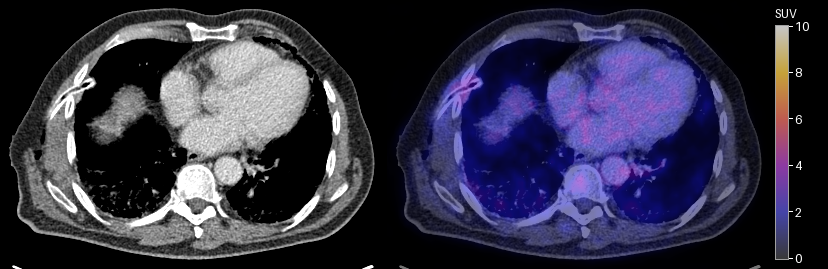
PET/CT with FDG, axial view; left: CT; right: fused PET/CT.
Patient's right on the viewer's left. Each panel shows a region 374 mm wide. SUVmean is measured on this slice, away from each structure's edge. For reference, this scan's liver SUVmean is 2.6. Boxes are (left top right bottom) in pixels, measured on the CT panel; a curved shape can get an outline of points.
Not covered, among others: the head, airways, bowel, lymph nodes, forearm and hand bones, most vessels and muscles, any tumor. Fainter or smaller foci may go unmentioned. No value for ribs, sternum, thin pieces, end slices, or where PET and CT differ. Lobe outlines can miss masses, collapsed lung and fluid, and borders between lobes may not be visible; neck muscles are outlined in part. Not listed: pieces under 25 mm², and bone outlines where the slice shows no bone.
The slice passes through the chest.
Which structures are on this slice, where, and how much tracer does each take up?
Structures:
- Liver: (121 98 132 117) and (104 126 118 132)
- Left lower lobe: (261 132 331 211) and outline 245,172 247,177 238,185 241,187 247,184 251,176 250,186 241,196 244,201 247,200 249,205 244,203 237,205 236,208 232,205 237,205 232,201 233,193 231,191 228,196 228,192 237,186 and (250 181 263 213) and (278 212 290 220) and (253 173 262 184) and (268 214 276 221) and (239 211 247 218); SUVmean about 1.1, below the liver
- Right lower lobe: (75 113 185 194) and (119 207 140 217) and (113 200 125 210) and (141 190 148 199); SUVmean about 1.3, below the liver
- Right middle lobe: (75 40 189 132); SUVmean about 0.8, well below the liver
- Left upper lobe: outline 299,58 305,61 322,85 331,127 328,132 313,132 269,146 284,137 286,140 302,120 304,125 312,125 316,117 307,120 306,114 323,114 322,108 318,112 316,109 316,104 323,103 318,91 317,100 310,111 307,110 315,97 312,85 314,89 317,85 315,76 309,76 and (261 38 269 42)
- Myocardium: outline 279,58 302,67 308,78 308,96 298,116 285,131 271,139 250,142 247,133 271,126 292,105 298,91 295,73 288,68 275,68 238,92 224,88 224,84 250,67; SUVmean about 1.9, below the liver
- Left atrium: (181 109 246 152); SUVmean about 2.5, similar to the liver
- Right atrium: (158 66 197 125); SUVmean about 2.1, below the liver
- Left ventricle: (218 69 297 132); SUVmean about 2.5, similar to the liver
- Right ventricle: (198 41 278 85); SUVmean about 2.1, below the liver
- Aorta: (215 157 241 185) and (204 89 211 97); SUVmean about 2.5, similar to the liver
- Left deep back muscles: (204 220 246 243); SUVmean about 1.0
- Right deep back muscles: (142 217 191 239); SUVmean about 1.2
- Left scapula: (332 186 345 199)
- Right scapula: (48 183 76 211)
- Sternum: (190 25 232 40)
- Vertebrae (parts of three levels): (178 166 215 202) and (179 203 188 209) and (175 207 215 223) and (195 226 201 236); SUVmean about 1.8
- Right ribs: (107 35 123 49) and (75 66 86 83) and (65 97 72 119) and (67 135 74 163) and (73 184 108 223) and outline 172,191 175,192 178,200 175,206 161,218 139,225 125,225 159,210 169,201
- Left ribs: (324 81 334 102) and (333 112 338 134) and (326 152 334 177) and (214 196 226 216) and (284 197 317 229)